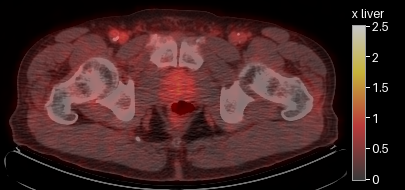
18F-FDG PET/CT, axial view; PET fused with CT.
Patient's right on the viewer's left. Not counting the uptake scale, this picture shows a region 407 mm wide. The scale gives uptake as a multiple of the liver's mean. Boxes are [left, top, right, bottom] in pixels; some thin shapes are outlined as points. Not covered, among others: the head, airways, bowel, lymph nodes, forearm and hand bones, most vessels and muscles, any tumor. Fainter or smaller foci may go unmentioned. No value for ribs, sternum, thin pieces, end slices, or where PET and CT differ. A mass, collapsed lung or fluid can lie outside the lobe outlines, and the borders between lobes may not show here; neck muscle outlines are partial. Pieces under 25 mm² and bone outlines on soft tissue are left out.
Pelvis.
| Structure | Location | Uptake |
|---|---|---|
| left femoral artery | [237, 33, 246, 42] | - |
| right femoral artery | [109, 30, 118, 40] | - |
| left femoral vein | [229, 33, 237, 44] | - |
| right femoral vein | [119, 33, 127, 42] | - |
| left gluteus maximus | [190, 121, 319, 167] | about 0.3 x liver |
| right gluteus maximus | [34, 121, 162, 169] | about 0.3 x liver |
| right gluteus medius | [33, 93, 43, 107] | - |
| left iliopsoas muscle | [247, 38, 284, 70] | about 0.3 x liver |
| right iliopsoas muscle | [74, 35, 106, 52] | about 0.4 x liver |
| left ischium | [220, 83, 252, 123] | about 0.2 x liver |
| left pubis | [179, 38, 202, 69] | about 0.3 x liver |
| right acetabulum and ischium | [98, 80, 133, 120] | about 0.4 x liver |
| right pubis | [149, 35, 176, 66] | about 0.4 x liver |
| left femur | [237, 61, 312, 120] | about 0.2 x liver |
| right femur | [46, 57, 118, 124] | about 0.3 x liver |